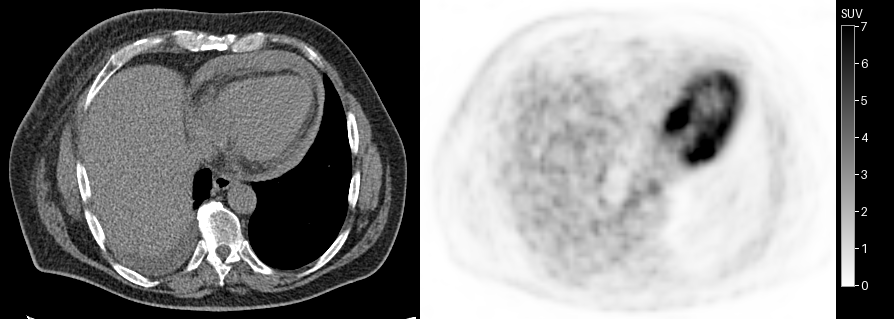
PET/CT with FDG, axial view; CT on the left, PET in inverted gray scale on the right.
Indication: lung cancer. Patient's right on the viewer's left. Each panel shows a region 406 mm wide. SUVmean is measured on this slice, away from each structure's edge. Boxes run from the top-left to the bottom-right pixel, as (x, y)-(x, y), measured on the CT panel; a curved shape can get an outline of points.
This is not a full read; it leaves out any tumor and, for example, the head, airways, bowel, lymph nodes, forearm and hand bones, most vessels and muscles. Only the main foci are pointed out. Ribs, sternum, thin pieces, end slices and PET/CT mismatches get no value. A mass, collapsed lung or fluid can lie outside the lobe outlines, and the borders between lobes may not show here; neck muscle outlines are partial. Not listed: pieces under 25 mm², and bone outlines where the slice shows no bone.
Lower chest and upper abdomen.
[{"structure": "liver", "location": "(84, 65)-(194, 252)", "uptake": "SUVmean 1.9"}, {"structure": "left lower lobe", "location": "(249, 139)-(350, 268)", "uptake": "SUVmean 0.4"}, {"structure": "right lower lobe", "location": "(193, 170)-(211, 207)"}, {"structure": "left upper lobe", "location": "(315, 77)-(346, 141)", "uptake": "SUVmean 0.5"}, {"structure": "myocardium", "location": "outline (286, 74) (299, 74) (310, 79) (314, 90) (313, 118) (306, 131) (305, 147) (296, 161) (261, 166) (247, 156) (276, 153) (292, 143) (306, 112) (309, 94) (304, 82) (289, 79) (281, 84) (259, 116) (242, 131) (239, 143) (235, 143) (230, 130) (255, 99)", "uptake": "SUVmean 6.0"}, {"structure": "right atrium", "location": "(186, 108)-(226, 152)", "uptake": "SUVmean 1.6"}, {"structure": "left ventricle", "location": "(238, 80)-(308, 156)", "uptake": "SUVmean 4.7"}, {"structure": "right ventricle", "location": "(200, 74)-(280, 132)", "uptake": "SUVmean 1.6"}, {"structure": "aorta", "location": "(227, 184)-(256, 213)", "uptake": "SUVmean 1.6"}, {"structure": "inferior vena cava", "location": "(190, 142)-(214, 163)"}, {"structure": "left deep back muscles", "location": "(227, 267)-(273, 289)", "uptake": "SUVmean 0.9"}, {"structure": "right deep back muscles", "location": "(174, 267)-(217, 290)", "uptake": "SUVmean 0.8"}, {"structure": "sternum", "location": "(199, 35)-(228, 49)"}, {"structure": "vertebrae (parts of two levels)", "location": "(198, 202)-(241, 261) and (210, 262)-(230, 280)", "uptake": "SUVmean 1.5"}, {"structure": "right ribs", "location": "outline (119, 51) (122, 52) (120, 66) (103, 82) (86, 107) (84, 106) (98, 74) (110, 57) and (78, 165)-(89, 201) and (86, 213)-(105, 250) and (187, 242)-(206, 270) and outline (117, 265) (134, 271) (148, 281) (159, 283) (154, 286) (133, 283) (115, 269)"}, {"structure": "left ribs", "location": "(307, 48)-(319, 59) and (347, 114)-(357, 153) and (347, 173)-(359, 207) and outline (344, 233) (346, 233) (345, 240) (339, 249) (322, 266) (298, 276) (298, 274) (311, 270) (318, 263) (320, 257) and outline (244, 241) (254, 256) (270, 269) (271, 273) (255, 270) (244, 259) (241, 254) (241, 246)"}]
A focus of increased uptake lies in the chest, near the midline, next to the right lower lobe and the spine, at (204, 188)-(216, 205); peak SUV 3.4 in this picture. At the edge of a vertebra, degenerative change or muscle can take up FDG; infection, inflammation or a tumor can look the same.